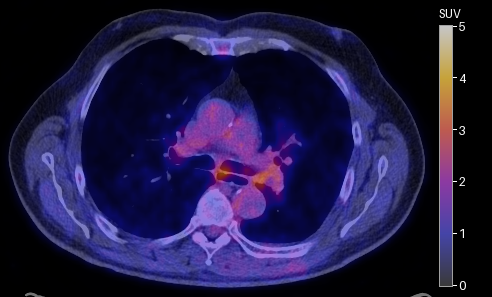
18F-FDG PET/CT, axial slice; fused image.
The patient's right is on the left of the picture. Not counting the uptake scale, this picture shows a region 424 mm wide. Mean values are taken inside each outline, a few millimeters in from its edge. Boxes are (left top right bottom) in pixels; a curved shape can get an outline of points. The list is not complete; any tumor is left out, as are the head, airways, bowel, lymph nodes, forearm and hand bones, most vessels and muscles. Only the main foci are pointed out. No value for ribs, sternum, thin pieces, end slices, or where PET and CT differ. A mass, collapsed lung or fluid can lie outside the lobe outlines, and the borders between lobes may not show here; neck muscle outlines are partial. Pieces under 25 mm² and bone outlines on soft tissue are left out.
Chest.
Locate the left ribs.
At (281 42 290 49) and (328 70 347 96) and (353 123 360 145) and (341 170 352 202) and outline 234,222 247,240 262,247 310,245 298,256 255,256 230,234.
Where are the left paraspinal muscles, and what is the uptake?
At (214 249 256 271); mean SUV 1.3.
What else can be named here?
Upper lobe of the right lung: (82 41 233 233); mean SUV 0.5
Right paraspinal muscles: (162 243 204 266); mean SUV 0.9
Pulmonary artery: (222 114 256 162) and (268 166 281 183); mean SUV 1.8
Right scapula: outline 46,152 52,155 54,178 61,190 64,203 86,227 88,236 60,201 52,172 42,159 42,155
Aorta: (197 98 233 134) and (231 186 266 219); mean SUV 1.8
Right ribs: (80 66 107 119) and (76 167 84 196) and (96 215 124 242) and (161 217 196 245)
Sternum: (208 38 236 54)
Vertebrae (parts of two levels): (194 189 232 226) and (194 232 206 239) and (216 234 229 242) and (191 235 229 257)
Lower lobe of the left lung: (241 184 329 243); mean SUV 0.6
Left scapula: outline 382,156 387,160 387,167 378,183 373,199 342,235 343,227 362,211 366,202 374,194 378,182 378,163
Upper lobe of the left lung: (234 50 352 205); mean SUV 0.5
Lower lobe of the right lung: outline 199,172 209,172 213,182 201,192 181,230 160,237 136,234 166,226 181,208